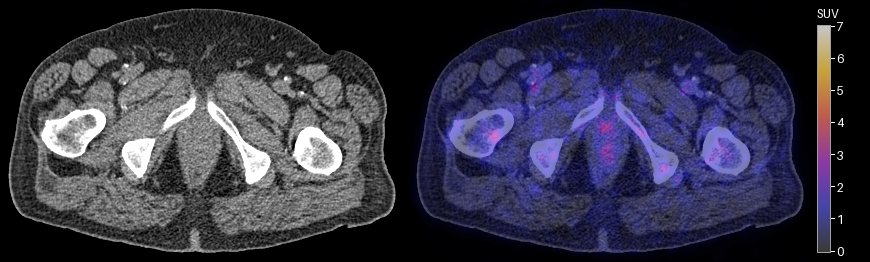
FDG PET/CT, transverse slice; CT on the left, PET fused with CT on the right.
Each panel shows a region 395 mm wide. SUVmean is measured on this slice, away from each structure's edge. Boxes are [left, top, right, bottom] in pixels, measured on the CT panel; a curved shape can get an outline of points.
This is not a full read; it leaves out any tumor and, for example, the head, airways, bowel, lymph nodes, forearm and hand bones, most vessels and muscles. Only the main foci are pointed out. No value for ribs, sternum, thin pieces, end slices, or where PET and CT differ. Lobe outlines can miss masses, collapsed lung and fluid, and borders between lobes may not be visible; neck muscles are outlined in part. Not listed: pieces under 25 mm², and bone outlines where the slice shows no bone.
The slice passes through the pelvis.
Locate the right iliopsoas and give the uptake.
At [86, 81, 111, 104]; SUVmean 0.8.
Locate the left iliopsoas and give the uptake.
At [297, 107, 316, 128]; SUVmean 1.1.
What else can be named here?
Right femur: [42, 108, 105, 157]; SUVmean 1.3
Left femur: [294, 126, 341, 175]; SUVmean 1.4
Left ischium and pubic bone: outline 208,99 215,102 235,125 246,144 270,159 267,171 253,183 246,181 239,150 209,114; SUVmean 1.5
Right pubic bone: outline 192,96 195,98 195,108 190,114 162,131 168,116; SUVmean 1.3
Right ischium: [122, 138, 156, 177]; SUVmean 1.5
Right gluteus maximus: [40, 169, 176, 226]; SUVmean 0.6
Left gluteus maximus: [216, 179, 359, 232]; SUVmean 0.6